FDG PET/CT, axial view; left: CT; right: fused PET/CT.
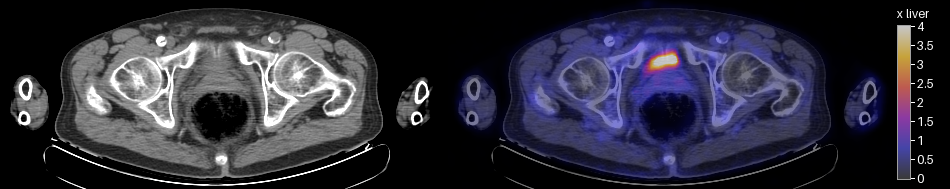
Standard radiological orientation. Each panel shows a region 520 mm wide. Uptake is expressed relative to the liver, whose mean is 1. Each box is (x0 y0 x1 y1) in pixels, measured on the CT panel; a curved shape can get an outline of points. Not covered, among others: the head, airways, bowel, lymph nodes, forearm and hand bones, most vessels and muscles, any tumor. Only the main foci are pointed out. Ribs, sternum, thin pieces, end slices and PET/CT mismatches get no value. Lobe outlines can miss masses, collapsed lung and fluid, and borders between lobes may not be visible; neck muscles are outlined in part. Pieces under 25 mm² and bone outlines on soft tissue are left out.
The slice passes through the pelvis.
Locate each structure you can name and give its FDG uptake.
| Structure | Location | Uptake |
|---|---|---|
| bladder | (198 53 232 73) | peak above the display maximum of 4 x liver |
| left femoral artery | (269 32 281 43) | - |
| right femoral artery | (156 36 165 45) | - |
| left femoral vein | (261 37 270 47) | - |
| right femoral vein | (166 37 174 47) | - |
| left gluteus maximus | outline 352,113 357,114 359,122 357,128 348,134 248,164 241,165 236,161 242,148 272,134 320,120 338,119 | about 0.3 x liver |
| right gluteus maximus | outline 83,112 122,122 139,131 192,147 204,156 206,164 195,166 161,159 92,138 79,126 78,120 | about 0.3 x liver |
| right gluteus medius | (72 64 88 101) | about 0.5 x liver |
| left iliopsoas muscle | (285 31 315 49) | about 0.4 x liver |
| right iliopsoas muscle | (125 36 155 53) | about 0.6 x liver |
| left acetabulum, superior pubic ramus and ischium | outline 233,42 239,42 254,50 277,54 276,60 268,68 267,79 286,92 296,95 297,103 288,108 282,118 271,126 264,124 265,96 261,72 255,64 245,64 240,60 231,44 | about 0.6 x liver |
| right acetabulum, superior pubic ramus and ischium | outline 193,41 204,45 196,52 193,62 187,67 179,68 172,78 170,106 173,126 168,128 160,125 138,104 167,85 167,74 158,66 156,58 177,54 | about 0.6 x liver |
| coccyx or lowest sacrum | (216 156 226 164) | - |
| left femur | (273 51 355 114) | about 0.2 x liver |
| right femur | (110 56 161 102) and (87 86 105 112) | about 0.3 x liver |